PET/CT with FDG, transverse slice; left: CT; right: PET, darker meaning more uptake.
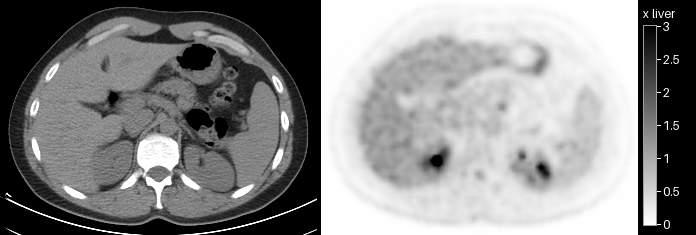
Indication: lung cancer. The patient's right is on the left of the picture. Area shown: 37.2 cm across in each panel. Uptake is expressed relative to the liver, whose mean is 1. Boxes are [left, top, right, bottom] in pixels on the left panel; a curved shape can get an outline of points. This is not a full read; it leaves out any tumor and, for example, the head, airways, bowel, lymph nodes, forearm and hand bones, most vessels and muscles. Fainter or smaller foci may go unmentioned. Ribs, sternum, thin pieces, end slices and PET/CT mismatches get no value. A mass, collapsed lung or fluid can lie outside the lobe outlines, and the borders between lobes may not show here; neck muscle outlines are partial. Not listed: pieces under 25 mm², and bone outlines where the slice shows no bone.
Abdominal level.
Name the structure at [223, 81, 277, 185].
Spleen, about 0.7 x liver.
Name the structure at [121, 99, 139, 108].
Portal or splenic vein.
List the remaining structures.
Stomach with its contents: [171, 43, 221, 84]; about 0.6 x liver
Right kidney: [91, 140, 131, 183]; about 2.0 x liver
Right paraspinal muscles: [97, 188, 153, 213]; about 0.4 x liver
Left ribs: [272, 77, 282, 92] and [282, 112, 287, 130] and [272, 150, 282, 168] and [179, 173, 198, 189] and [232, 185, 252, 197]
Left kidney: [184, 145, 233, 187]; about 1.4 x liver
IVC: [123, 109, 152, 134]; about 0.8 x liver
Liver: [36, 38, 185, 192]; here 1.1 times the whole liver's mean
Right ribs: [46, 64, 57, 80] and [30, 101, 38, 116] and [32, 139, 39, 160] and [121, 169, 140, 188] and [64, 186, 85, 198]
Aorta: [159, 117, 178, 134]; about 0.8 x liver
Pancreas: [158, 79, 195, 108]; about 0.6 x liver
Left paraspinal muscles: [163, 187, 220, 215]; about 0.3 x liver
Vertebra: [138, 139, 178, 170] and outline 146,177 155,182 161,182 167,177 170,178 170,184 165,184 159,194 161,207 157,207 156,190 147,183
Left adrenal: [185, 127, 192, 137]
Increased uptake in or close to the left kidney lies at [216, 163, 228, 177]; peak above the display maximum of 3 x liver. On PET there is increased uptake at [103, 150, 124, 169], in or next to the right kidney (peak above the display maximum of 3 x liver).